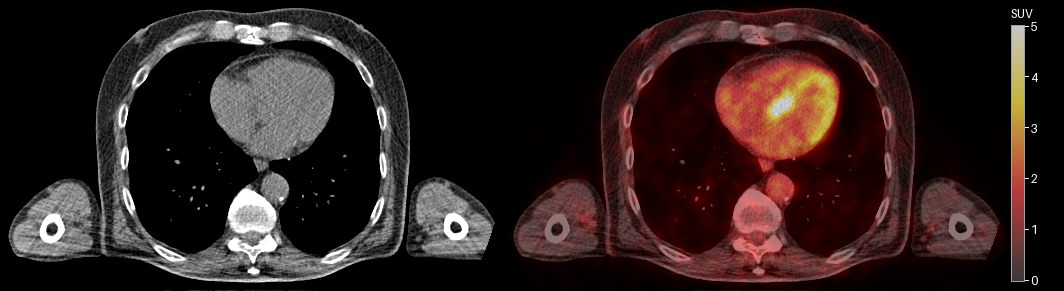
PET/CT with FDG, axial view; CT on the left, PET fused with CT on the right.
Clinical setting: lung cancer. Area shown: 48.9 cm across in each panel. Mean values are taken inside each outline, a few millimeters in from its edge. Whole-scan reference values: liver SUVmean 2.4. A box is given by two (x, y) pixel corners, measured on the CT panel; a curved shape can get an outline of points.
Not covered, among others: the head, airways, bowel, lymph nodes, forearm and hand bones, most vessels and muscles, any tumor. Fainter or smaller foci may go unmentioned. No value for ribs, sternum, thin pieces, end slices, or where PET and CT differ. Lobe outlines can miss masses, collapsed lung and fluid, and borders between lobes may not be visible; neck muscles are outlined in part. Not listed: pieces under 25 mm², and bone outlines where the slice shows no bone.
Thoracic level.
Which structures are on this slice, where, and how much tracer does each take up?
Left lower lobe (270, 117)-(378, 251): SUVmean about 0.5, well below the liver. Right lower lobe (128, 126)-(256, 251): SUVmean about 0.5, well below the liver. Right middle lobe, (127, 43)-(252, 134), SUVmean about 0.3, well below the liver. The left upper lobe is at outline (282, 41) (323, 44) (346, 58) (366, 85) (375, 116) (365, 117) (321, 139) (338, 111) (338, 80) (315, 54) (292, 47) (277, 47) (276, 44), SUVmean about 0.3, well below the liver. Myocardium outline (311, 66) (326, 69) (333, 75) (338, 86) (338, 105) (323, 136) (309, 147) (297, 150) (294, 143) (307, 137) (327, 113) (330, 105) (327, 80) (320, 74) (311, 74) (284, 102) (262, 106) (294, 75): SUVmean about 3.3, above the liver. Left atrium (250, 125)-(290, 154): SUVmean about 2.2, similar to the liver. Right atrium, (207, 74)-(255, 140), SUVmean about 1.9, below the liver. Left ventricle, (262, 75)-(329, 145), SUVmean about 2.7, similar to the liver. Right ventricle, (241, 55)-(310, 108), SUVmean about 1.9, below the liver. Aorta, (261, 174)-(289, 202), SUVmean about 1.9, below the liver. The left deep back muscles are at (261, 252)-(306, 270), SUVmean about 0.9. Right deep back muscles, (199, 252)-(246, 268), SUVmean about 0.8. Left humerus (444, 213)-(467, 239): SUVmean about 0.3. Right humerus, (40, 213)-(63, 242), SUVmean about 0.3. Sternum: (239, 26)-(254, 43). Vertebrae (parts of three levels): (230, 191)-(275, 214) and (231, 223)-(269, 233) and (261, 235)-(273, 244) and (231, 238)-(240, 244) and outline (230, 243) (233, 245) (246, 243) (248, 246) (272, 246) (275, 243) (275, 248) (257, 253) (253, 262) (246, 251) (231, 250) (228, 245) and (248, 268)-(258, 273). Right ribs at (133, 69)-(146, 87) and (119, 106)-(127, 127) and (122, 148)-(127, 168) and (124, 189)-(135, 214) and (154, 246)-(186, 261). The left ribs are at (358, 63)-(372, 87) and (378, 108)-(386, 130) and (379, 154)-(386, 177) and (370, 198)-(383, 225) and (321, 249)-(349, 262).